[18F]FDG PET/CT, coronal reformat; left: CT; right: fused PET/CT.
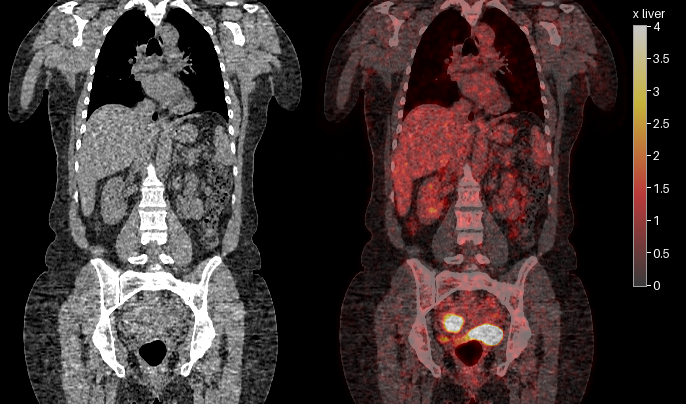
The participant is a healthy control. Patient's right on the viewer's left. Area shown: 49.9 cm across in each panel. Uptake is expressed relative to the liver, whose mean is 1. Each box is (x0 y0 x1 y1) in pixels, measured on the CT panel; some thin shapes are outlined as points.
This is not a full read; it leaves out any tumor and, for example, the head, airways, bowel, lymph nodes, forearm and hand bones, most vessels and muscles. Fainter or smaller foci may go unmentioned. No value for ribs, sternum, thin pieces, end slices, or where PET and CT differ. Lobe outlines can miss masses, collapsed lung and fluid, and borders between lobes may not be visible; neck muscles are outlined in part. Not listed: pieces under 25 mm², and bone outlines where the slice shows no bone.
The plane lies in the middle of the trunk.
Left adrenal gland: (173 151 179 163). Left kidney: (184 173 197 197). Right kidney (100 177 125 226) and (128 177 132 182): mean uptake 1.1 times the liver's. Liver, (77 105 141 217) and (146 126 154 141), mean uptake on this slice 1.0 times the whole liver's mean. Left lower lobe (191 88 228 122): mean uptake 0.2 times the liver's. The right lower lobe is at (87 83 143 119) and (152 116 156 119), mean uptake 0.2 times the liver's. Right middle lobe (91 70 137 93): mean uptake 0.3 times the liver's. Left upper lobe, (168 9 223 93), mean uptake 0.3 times the liver's. Right upper lobe, (94 10 153 72), mean uptake 0.2 times the liver's. The pancreas is at (184 151 198 166), mean uptake 0.8 times the liver's. The spleen is at (213 127 232 166), mean uptake 0.9 times the liver's. Stomach, (172 124 197 144), mean uptake 0.7 times the liver's. The myocardium is at (169 92 193 113). Left atrium, (143 72 180 103), mean uptake 0.8 times the liver's. The left ventricle is at (173 97 181 104). Aorta (156 130 170 175) and (163 28 179 47): mean uptake 0.8 times the liver's. The inferior vena cava is at (133 101 153 172), mean uptake 0.9 times the liver's. Pulmonary artery, (131 59 158 71) and (166 48 178 58), mean uptake 0.8 times the liver's. The left gluteus maximus is at (219 306 243 403), mean uptake 0.2 times the liver's. Right gluteus maximus, (59 296 88 403), mean uptake 0.2 times the liver's. Left gluteus medius, (209 263 235 330), mean uptake 0.2 times the liver's. Right gluteus medius, (71 263 96 318), mean uptake 0.2 times the liver's. The left gluteus minimus is at (212 313 218 324). Left psoas, (166 209 190 262), mean uptake 0.2 times the liver's. Left iliacus at (190 263 201 279). Right psoas (117 205 138 257): mean uptake 0.2 times the liver's. Left ilium, acetabulum and ischium outline 213,256 218,256 220,261 208,277 205,296 206,314 213,328 213,339 203,355 192,364 189,374 182,375 180,366 190,361 190,345 195,322 193,310 188,305 188,290 191,283 199,282 204,266: mean uptake 0.6 times the liver's. Right ilium, acetabulum and ischium (91 259 123 377): mean uptake 0.6 times the liver's. Sacrum (119 269 189 302): mean uptake 0.7 times the liver's. Left clavicle: (228 3 234 5). The left scapula is at (224 20 243 44) and (244 4 256 12), mean uptake 0.4 times the liver's. Right scapula, (73 15 87 46) and (59 1 75 12), mean uptake 0.5 times the liver's. Vertebrae (parts of 7 levels) (133 0 168 14) and (149 15 161 24) and (143 165 161 185) and (139 189 165 205) and (140 211 166 229) and (141 233 166 243) and (127 253 146 262) and (159 253 172 262) and (157 265 159 268): mean uptake 0.8 times the liver's. Right ribs: (124 1 133 8) and (103 26 111 34) and (94 48 98 56) and (90 66 93 74) and (88 82 91 90) and (84 97 88 103) and (82 110 86 118) and (80 124 84 132) and (77 139 79 148) and (75 161 76 170) and (74 192 76 201). Left ribs: (171 0 190 12) and (204 26 212 34) and (214 45 218 53) and (220 63 224 71) and (223 81 228 88) and (225 95 229 103) and (228 110 231 118) and (229 126 232 134) and (230 143 234 153) and (233 167 236 175) and (232 195 234 202).
Increased uptake in or close to the right kidney lies at (114 208 117 211); peak uptake 2.2 times the liver's mean.
Further areas of uptake in the abdomen or pelvis: (147 323 186 344), (127 313 146 331) and (124 337 132 340); highest among them: peak above 4 times the liver's mean, the top of the scale.